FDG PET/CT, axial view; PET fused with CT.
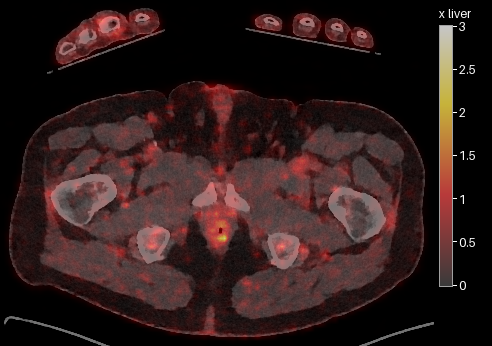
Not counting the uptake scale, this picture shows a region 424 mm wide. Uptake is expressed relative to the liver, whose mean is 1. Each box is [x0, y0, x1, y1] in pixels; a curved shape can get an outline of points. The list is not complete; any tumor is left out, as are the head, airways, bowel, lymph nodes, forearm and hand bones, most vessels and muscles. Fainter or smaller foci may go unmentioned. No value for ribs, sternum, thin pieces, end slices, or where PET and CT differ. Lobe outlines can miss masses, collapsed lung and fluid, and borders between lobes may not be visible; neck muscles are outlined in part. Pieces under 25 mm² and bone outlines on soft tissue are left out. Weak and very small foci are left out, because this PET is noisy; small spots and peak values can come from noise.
The slice passes through the pelvis.
The left gluteus maximus is at [236, 242, 387, 316], mean uptake 0.3 times the liver's. Right gluteus maximus [46, 228, 189, 307]: mean uptake 0.3 times the liver's. The left iliopsoas is at [317, 168, 344, 189], mean uptake 0.3 times the liver's. Right iliopsoas [106, 157, 132, 179]: mean uptake 0.4 times the liver's. The left ischium is at [267, 233, 299, 267], mean uptake 0.5 times the liver's. Left pubic bone [224, 184, 256, 221]: mean uptake 0.5 times the liver's. Right ischium [137, 227, 170, 263]: mean uptake 0.5 times the liver's. Right pubic bone, [189, 184, 214, 211], mean uptake 0.4 times the liver's. Left femur [329, 186, 385, 240]: mean uptake 0.2 times the liver's. Right femur, [51, 173, 116, 224], mean uptake 0.2 times the liver's.